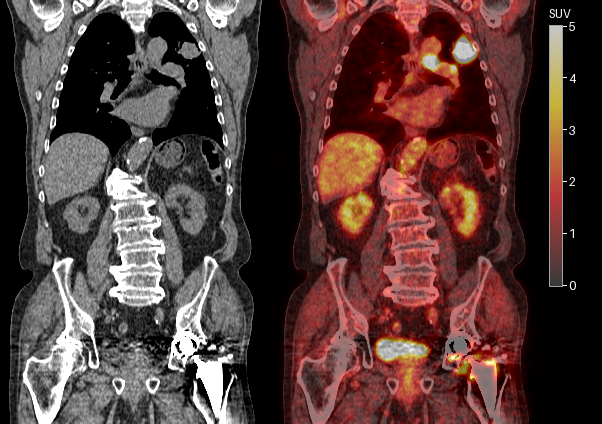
[18F]FDG PET/CT, coronal slice; CT on the left, PET fused with CT on the right.
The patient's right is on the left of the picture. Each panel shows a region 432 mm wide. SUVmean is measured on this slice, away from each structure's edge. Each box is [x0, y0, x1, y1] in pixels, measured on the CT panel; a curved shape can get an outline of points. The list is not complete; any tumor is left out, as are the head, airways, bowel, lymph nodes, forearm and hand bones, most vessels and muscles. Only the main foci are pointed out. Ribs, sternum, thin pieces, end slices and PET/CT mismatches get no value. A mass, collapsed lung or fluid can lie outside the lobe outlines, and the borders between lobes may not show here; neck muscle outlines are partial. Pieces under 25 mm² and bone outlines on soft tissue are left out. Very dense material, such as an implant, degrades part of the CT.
The plane lies in the middle of the trunk.
[{"structure": "right adrenal gland", "location": "[99, 171, 102, 177]"}, {"structure": "urinary bladder", "location": "[111, 341, 150, 365]", "uptake": "peak above SUV 5, the top of the scale"}, {"structure": "left kidney", "location": "[164, 184, 204, 234]", "uptake": "SUVmean 3.1, above the liver"}, {"structure": "right kidney", "location": "[63, 195, 99, 232]", "uptake": "SUVmean 3.2, above the liver"}, {"structure": "liver", "location": "[43, 133, 108, 203]", "uptake": "SUVmean 2.6"}, {"structure": "left lower lobe", "location": "[152, 99, 221, 145]", "uptake": "SUVmean 0.5, well below the liver"}, {"structure": "right lower lobe", "location": "[50, 101, 129, 153] and [98, 90, 100, 97]", "uptake": "SUVmean 0.7, well below the liver"}, {"structure": "right middle lobe", "location": "[59, 90, 98, 108]", "uptake": "SUVmean 0.5, well below the liver"}, {"structure": "left upper lobe", "location": "outline 159,13 176,15 194,39 196,44 194,44 192,38 185,38 179,48 177,46 173,52 178,54 179,59 183,62 194,62 201,54 209,77 215,106 207,104 198,98 191,98 182,106 176,106 181,92 186,87 185,73 183,68 173,61 164,61 162,63 162,58 169,45 165,38 159,35 151,37 148,33 148,26 153,17", "uptake": "SUVmean 0.6, well below the liver"}, {"structure": "right upper lobe", "location": "[60, 13, 133, 97]", "uptake": "SUVmean 0.7, well below the liver"}, {"structure": "stomach", "location": "[155, 141, 182, 166]", "uptake": "SUVmean 1.7, below the liver"}, {"structure": "left atrium", "location": "[122, 98, 161, 121]", "uptake": "SUVmean 2.0, below the liver"}, {"structure": "aorta", "location": "[127, 137, 152, 170] and [146, 38, 166, 61]", "uptake": "SUVmean 2.5 away from the focus, similar to the liver"}, {"structure": "left iliac vein", "location": "[158, 310, 161, 318]"}, {"structure": "pulmonary artery", "location": "[161, 64, 178, 74] and [104, 86, 112, 95]", "uptake": "SUVmean 2.2, below the liver"}, {"structure": "left gluteus medius", "location": "[210, 270, 240, 337]", "uptake": "SUVmean 1.2"}, {"structure": "right gluteus medius", "location": "[20, 274, 55, 359]", "uptake": "SUVmean 1.1"}, {"structure": "left gluteus minimus", "location": "[200, 306, 213, 337]", "uptake": "SUVmean 1.0"}, {"structure": "right gluteus minimus", "location": "outline 54,296 58,296 63,302 65,324 58,337 48,348 37,355 33,355 47,339 53,327", "uptake": "SUVmean 0.9"}, {"structure": "left psoas", "location": "[157, 199, 180, 280]", "uptake": "SUVmean 0.8"}, {"structure": "left iliopsoas", "location": "[179, 274, 202, 303]", "uptake": "SUVmean 0.8"}, {"structure": "right iliopsoas", "location": "[73, 210, 112, 312]", "uptake": "SUVmean 0.8"}, {"structure": "left hip bone", "location": "outline 205,255 212,257 216,265 202,300 198,317 198,324 205,342 199,342 198,344 193,342 191,346 184,342 182,345 184,354 182,355 185,359 182,370 169,369 171,343 177,333 177,311 181,306 190,302 199,292 204,277", "uptake": "SUVmean 0.8 away from the focus"}, {"structure": "left inferior pubic (ischiopubic) ramus", "location": "[146, 377, 159, 393]", "uptake": "SUVmean 0.7"}, {"structure": "right ilium and acetabulum", "location": "outline 65,257 72,259 67,270 67,288 70,294 74,296 76,303 91,317 93,323 92,335 98,360 98,365 95,369 89,367 87,363 89,356 86,352 80,352 76,348 62,346 56,342 66,327 67,317 59,285 52,268 54,261 60,261", "uptake": "SUVmean 0.9"}, {"structure": "right inferior pubic (ischiopubic) ramus", "location": "[112, 377, 123, 393]", "uptake": "SUVmean 0.8"}, {"structure": "sacrum", "location": "[115, 293, 160, 305]", "uptake": "SUVmean 1.4"}, {"structure": "left clavicle", "location": "[180, 0, 184, 1]"}, {"structure": "right clavicle", "location": "[79, 0, 92, 7]"}, {"structure": "left femur", "location": "[178, 338, 231, 423]", "uptake": "SUVmean 0.5 away from the focus"}, {"structure": "right femur", "location": "[23, 343, 83, 423]", "uptake": "SUVmean 0.6"}, {"structure": "left humerus", "location": "[206, 0, 238, 14]", "uptake": "SUVmean 0.4"}, {"structure": "right humerus", "location": "[30, 0, 63, 20]", "uptake": "SUVmean 0.6"}, {"structure": "left scapula", "location": "[205, 4, 226, 27] and [188, 0, 198, 10]", "uptake": "SUVmean 0.8"}, {"structure": "right scapula", "location": "[44, 11, 63, 31] and [72, 0, 82, 12] and [36, 92, 39, 98]", "uptake": "SUVmean 1.2"}, {"structure": "vertebrae (parts of 8 levels)", "location": "[123, 0, 149, 14] and [126, 15, 145, 29] and [134, 30, 140, 31] and [113, 178, 145, 198] and [112, 201, 155, 224] and [115, 223, 159, 249] and [120, 248, 163, 269] and [110, 270, 163, 294]", "uptake": "SUVmean 1.5"}, {"structure": "right ribs", "location": "[96, 0, 115, 10] and [78, 24, 85, 35] and [68, 47, 74, 55] and [60, 64, 66, 74] and [56, 81, 61, 89] and [52, 98, 58, 108] and [50, 116, 55, 127] and [44, 139, 48, 151] and [38, 165, 43, 175] and [38, 191, 43, 200] and [45, 221, 47, 226]"}, {"structure": "left ribs", "location": "[156, 0, 180, 12] and [186, 24, 196, 31] and [199, 41, 204, 52] and [206, 60, 212, 70] and [211, 79, 216, 87] and [214, 96, 220, 106] and [217, 113, 223, 123] and [222, 133, 226, 145] and [226, 158, 229, 166] and [227, 184, 231, 194]"}]
On PET there is increased uptake at [103, 340, 152, 359], in or next to the urinary bladder (peak above SUV 5, the top of the scale). Increased uptake in or close to the left kidney lies at [193, 191, 198, 194], [193, 214, 196, 219] and [195, 201, 199, 211]; brightest of these: peak SUV 4.5 in this picture. Increased uptake in or close to the right kidney lies at [71, 210, 75, 215], [73, 199, 76, 202] and [85, 197, 92, 203]; highest among them: peak SUV 4.5 in this picture.
There is a focus of increased uptake in the left lung field, in or next to the left upper lobe (peak above SUV 5, the top of the scale), at [179, 36, 201, 63]. A focus of increased uptake lies at the edge of the aorta, at [148, 54, 164, 68]; peak above SUV 5, the top of the scale. A focus of increased uptake lies in the chest, left of the midline, next to the left upper lobe and the pulmonary artery, at [177, 66, 182, 70]; peak above SUV 5, the top of the scale. A focus of increased uptake lies in the left hip bone, at [175, 356, 183, 359]; peak SUV 4.8 in this picture. There is a focus of increased uptake in the left femur (peak SUV 4.8 in this picture), at [213, 360, 219, 363].
There is also increased uptake at [187, 368, 190, 372] (peak SUV 4.5 in this picture), outside the named organs.